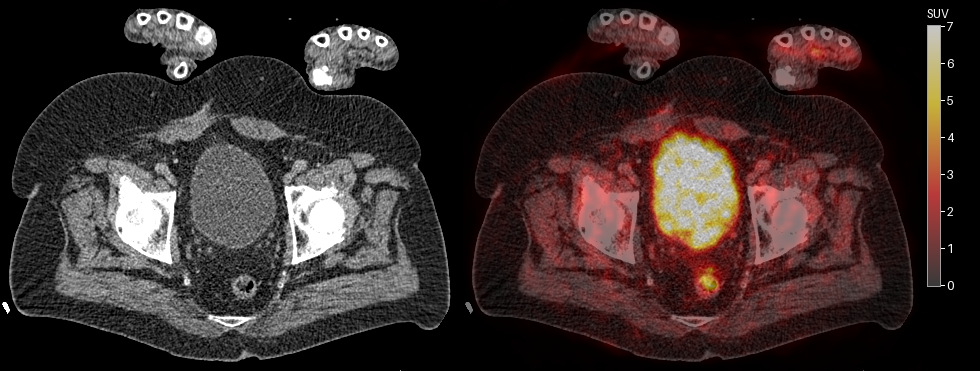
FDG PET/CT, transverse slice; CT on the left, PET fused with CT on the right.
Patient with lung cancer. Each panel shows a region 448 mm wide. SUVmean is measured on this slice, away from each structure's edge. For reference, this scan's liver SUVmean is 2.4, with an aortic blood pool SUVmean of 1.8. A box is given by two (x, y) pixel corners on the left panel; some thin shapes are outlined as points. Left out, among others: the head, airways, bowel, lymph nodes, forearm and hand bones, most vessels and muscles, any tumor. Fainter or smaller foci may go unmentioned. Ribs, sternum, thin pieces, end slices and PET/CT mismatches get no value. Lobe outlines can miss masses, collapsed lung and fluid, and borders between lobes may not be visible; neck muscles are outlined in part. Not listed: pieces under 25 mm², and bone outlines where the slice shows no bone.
The slice passes through the pelvis.
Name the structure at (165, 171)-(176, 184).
Right external iliac or femoral vein.
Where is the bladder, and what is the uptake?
At (190, 144)-(274, 238); peak above the display maximum of SUV 7.
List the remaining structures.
Left gluteus maximus: (262, 262)-(415, 334); mean SUV 0.7
Left external iliac or femoral vein: (283, 171)-(294, 183)
Right external iliac or femoral artery: (155, 164)-(167, 174)
Right gluteus medius: (65, 202)-(111, 266); mean SUV 1.1
Right gluteus maximus: (60, 272)-(205, 332); mean SUV 0.8
Left external iliac or femoral artery: (292, 159)-(307, 172)
Left gluteus medius: (348, 204)-(387, 267); mean SUV 1.0
Sacrum: (209, 315)-(251, 326)
Left iliopsoas muscle: (302, 161)-(362, 187); mean SUV 1.2
Right gluteus minimus: outline (95, 193) (99, 196) (108, 223) (133, 248) (134, 254) (118, 250) (98, 229) (92, 215) (92, 196); mean SUV 1.0
Left femur: (306, 198)-(347, 233); mean SUV 0.9
Left iliac bone and acetabulum: (285, 185)-(344, 264); mean SUV 1.0
Right iliac bone and acetabulum: (117, 178)-(174, 263); mean SUV 1.2
Left gluteus minimus: outline (366, 190) (373, 191) (370, 221) (362, 234) (347, 249) (342, 250) (343, 242) (356, 229) (365, 207); mean SUV 0.8
Right iliopsoas muscle: (108, 162)-(164, 190); mean SUV 1.5
There is also increased uptake at (238, 275)-(253, 289) (SUV up to 6.0 here), outside the named organs.